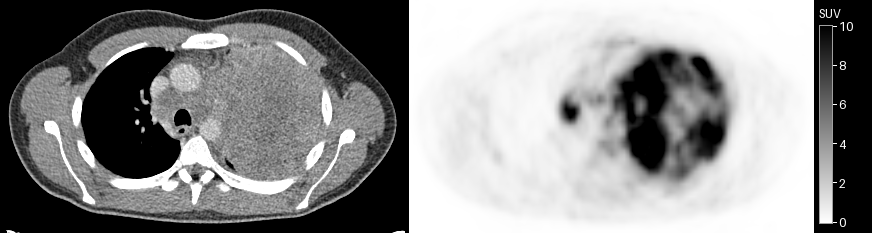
[18F]FDG PET/CT, axial slice; left: CT; right: PET, darker meaning more uptake.
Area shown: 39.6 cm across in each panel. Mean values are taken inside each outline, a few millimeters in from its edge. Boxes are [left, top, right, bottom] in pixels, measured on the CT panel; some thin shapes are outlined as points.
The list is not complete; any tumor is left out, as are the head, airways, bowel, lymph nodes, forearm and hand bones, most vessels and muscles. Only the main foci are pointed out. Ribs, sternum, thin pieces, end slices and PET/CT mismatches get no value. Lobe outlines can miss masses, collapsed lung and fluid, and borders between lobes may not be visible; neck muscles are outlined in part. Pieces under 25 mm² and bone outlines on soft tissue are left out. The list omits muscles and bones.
Thoracic level.
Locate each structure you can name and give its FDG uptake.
The right lower lobe is at outline 174,157 176,157 173,164 158,173 142,177 125,176 128,172 147,168. Right upper lobe, [82, 48, 179, 174], SUVmean about 0.5. Aorta, [171, 63, 201, 91] and [200, 117, 221, 139], SUVmean about 1.8.
Increased uptake in the chest, left of the midline, next to a left rib and the aorta covers [149, 45, 322, 182] (peak over SUV 10, where the scale ends).